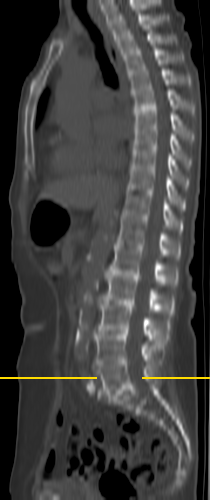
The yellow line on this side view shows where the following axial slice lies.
Level: L5.
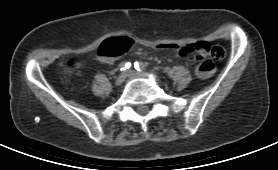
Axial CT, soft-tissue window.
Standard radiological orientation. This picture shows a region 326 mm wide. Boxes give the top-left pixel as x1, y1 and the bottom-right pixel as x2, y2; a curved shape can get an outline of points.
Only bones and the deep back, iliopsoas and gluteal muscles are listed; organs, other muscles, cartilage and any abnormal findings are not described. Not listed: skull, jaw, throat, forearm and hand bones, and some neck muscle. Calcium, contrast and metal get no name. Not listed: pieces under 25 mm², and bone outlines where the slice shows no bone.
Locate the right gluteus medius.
Outline 32,86 49,95 73,115 83,129 76,128 51,112 36,97.
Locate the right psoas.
At x1=92 y1=75 x2=111 y2=96.
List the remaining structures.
Left deep back muscles: x1=150 y1=120 x2=184 y2=141
Right deep back muscles: x1=105 y1=122 x2=141 y2=145
Left gluteus medius: outline 244,53 247,53 248,60 242,74 217,108 206,116 205,110 209,101
L5 vertebra: outline 135,79 144,80 176,99 156,97 143,103 127,102 117,111 108,113 108,107 118,101 126,85 and outline 128,109 141,117 145,117 157,109 163,111 165,115 148,119 144,130 140,122 125,119
Left psoas: x1=168 y1=67 x2=189 y2=88
Left iliacus: x1=197 y1=83 x2=213 y2=93
Sacrum: x1=173 y1=99 x2=185 y2=111 and x1=158 y1=105 x2=167 y2=110 and x1=103 y1=111 x2=109 y2=116 and x1=121 y1=112 x2=125 y2=119
Left ilium: outline 235,26 245,37 243,52 208,99 203,108 202,120 191,133 186,128 186,112 195,98 217,83 230,63 232,32
Right ilium: outline 31,60 38,64 45,82 62,100 94,115 102,132 99,141 90,137 77,117 28,78 26,67